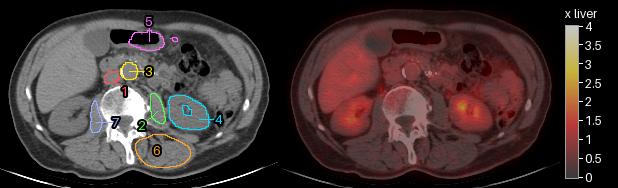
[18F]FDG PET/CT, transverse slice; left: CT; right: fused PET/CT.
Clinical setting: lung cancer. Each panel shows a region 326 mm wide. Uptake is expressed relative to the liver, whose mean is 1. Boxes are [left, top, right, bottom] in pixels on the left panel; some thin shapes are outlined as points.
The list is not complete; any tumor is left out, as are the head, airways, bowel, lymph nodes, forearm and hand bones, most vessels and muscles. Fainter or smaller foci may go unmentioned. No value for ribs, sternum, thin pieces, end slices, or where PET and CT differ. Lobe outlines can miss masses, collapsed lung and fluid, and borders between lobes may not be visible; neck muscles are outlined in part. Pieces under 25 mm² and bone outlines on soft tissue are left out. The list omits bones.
Abdomen.
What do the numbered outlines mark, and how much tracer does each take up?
1: IVC
2: left psoas muscle, about 0.3 x liver
3: aorta, about 0.8 x liver
4: left kidney, about 1.2 x liver
5: stomach with its contents, about 0.5 x liver
6: left paraspinal muscles, about 0.3 x liver
7: right psoas muscle
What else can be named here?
Gallbladder: [83, 29, 109, 55]; about 0.3 x liver
Right kidney: [49, 96, 86, 134]; about 1.1 x liver
Liver: [36, 30, 96, 111]; here 1.0 times the whole liver's mean
Right paraspinal muscles: [68, 141, 123, 168]; about 0.3 x liver
On PET there is increased uptake at [177, 103, 183, 109], in or next to the left kidney (up to 2.3 x liver).